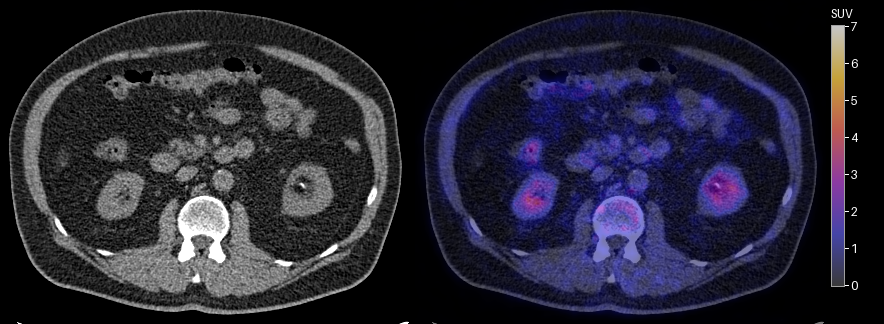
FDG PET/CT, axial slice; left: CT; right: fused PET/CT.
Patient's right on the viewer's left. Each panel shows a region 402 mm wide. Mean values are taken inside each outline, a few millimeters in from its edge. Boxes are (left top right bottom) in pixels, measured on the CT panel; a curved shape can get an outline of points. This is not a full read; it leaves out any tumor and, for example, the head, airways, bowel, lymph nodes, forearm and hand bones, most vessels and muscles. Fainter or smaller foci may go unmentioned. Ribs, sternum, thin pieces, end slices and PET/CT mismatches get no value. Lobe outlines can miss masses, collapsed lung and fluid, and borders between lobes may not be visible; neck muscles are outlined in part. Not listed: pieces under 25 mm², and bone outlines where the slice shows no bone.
The slice passes through the abdomen.
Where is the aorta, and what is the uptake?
At (212 169 233 190); SUVmean 1.1.
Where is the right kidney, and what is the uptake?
At (97 172 144 219); SUVmean 2.0.
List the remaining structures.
Left ribs: (368 186 376 203) and (320 244 336 256) and (275 260 291 265)
Pancreas: (171 140 204 159); SUVmean 1.1
Right deep back muscles: (112 254 191 290); SUVmean 0.8
Right ribs: (55 217 65 234) and (97 249 110 254)
Left deep back muscles: (206 255 280 294); SUVmean 0.9
Left kidney: (283 164 333 216); SUVmean 1.8
Vertebrae (parts of two levels): (178 197 228 262) and (186 249 193 259) and (209 251 216 259) and (194 275 199 280); SUVmean 1.6
Left psoas: (231 203 247 243); SUVmean 0.8
Inferior vena cava: (175 166 197 180); SUVmean 1.1
Right psoas: (160 203 174 242); SUVmean 0.8